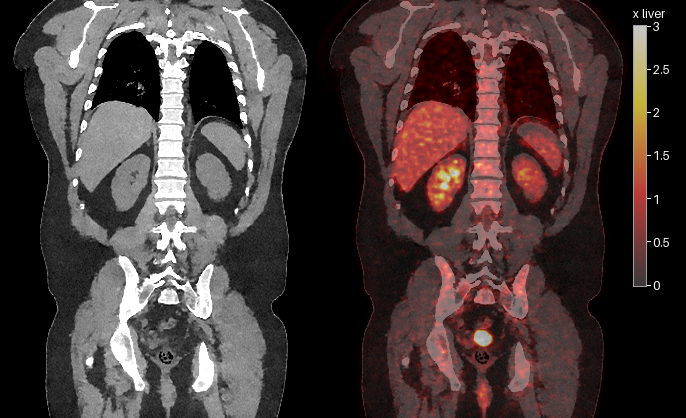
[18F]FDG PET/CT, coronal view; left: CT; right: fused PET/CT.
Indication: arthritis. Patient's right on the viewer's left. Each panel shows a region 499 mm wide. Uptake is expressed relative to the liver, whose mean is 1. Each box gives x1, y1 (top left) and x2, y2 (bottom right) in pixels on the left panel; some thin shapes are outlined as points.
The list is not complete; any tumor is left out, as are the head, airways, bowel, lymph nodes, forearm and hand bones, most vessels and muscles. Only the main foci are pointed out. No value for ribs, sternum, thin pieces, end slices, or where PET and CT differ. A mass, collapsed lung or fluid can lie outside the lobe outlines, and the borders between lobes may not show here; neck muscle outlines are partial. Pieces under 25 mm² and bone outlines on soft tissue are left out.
The plane lies in the back part of the trunk.
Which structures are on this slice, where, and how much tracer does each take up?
Structures:
Right adrenal gland: x1=146 y1=141 x2=148 y2=144
Left kidney: x1=196 y1=153 x2=230 y2=197; mean uptake 1.0 times the liver's
Right kidney: x1=112 y1=153 x2=148 y2=208; mean uptake 1.4 times the liver's
Liver: x1=79 y1=100 x2=151 y2=189; here 1.0 times the whole liver's mean
Left lower lobe: x1=189 y1=43 x2=242 y2=125; mean uptake 0.3 times the liver's
Right lower lobe: x1=91 y1=49 x2=159 y2=119; mean uptake 0.3 times the liver's
Left upper lobe: x1=204 y1=41 x2=210 y2=43
Right upper lobe: x1=103 y1=30 x2=151 y2=65; mean uptake 0.3 times the liver's
Spleen: x1=201 y1=121 x2=244 y2=168; mean uptake 0.6 times the liver's
Left deep back muscles: x1=177 y1=237 x2=213 y2=273 and x1=172 y1=6 x2=192 y2=37; mean uptake 0.2 times the liver's
Right deep back muscles: x1=145 y1=4 x2=167 y2=34 and x1=136 y1=245 x2=161 y2=272; mean uptake 0.2 times the liver's
Left gluteus maximus: x1=218 y1=292 x2=262 y2=417; mean uptake 0.2 times the liver's
Right gluteus maximus: x1=73 y1=302 x2=102 y2=417; mean uptake 0.2 times the liver's
Left gluteus medius: x1=211 y1=267 x2=229 y2=304; mean uptake 0.2 times the liver's
Right gluteus medius: x1=88 y1=258 x2=123 y2=334; mean uptake 0.2 times the liver's
Left psoas: x1=186 y1=189 x2=199 y2=218; mean uptake 0.1 times the liver's
Right psoas: x1=136 y1=189 x2=154 y2=233; mean uptake 0.2 times the liver's
Left ilium: x1=196 y1=264 x2=212 y2=317; mean uptake 0.6 times the liver's
Left ischium: x1=193 y1=342 x2=213 y2=391; mean uptake 0.4 times the liver's
Right ilium, acetabulum and ischium: outline 119,255 127,258 137,273 137,282 134,287 134,306 137,311 125,320 125,324 132,343 135,368 143,382 142,388 139,389 135,388 133,378 122,368 110,346 110,338 119,327 119,305 126,287 126,273 119,264; mean uptake 0.5 times the liver's
Sacrum: x1=135 y1=277 x2=164 y2=309 and outline 171,279 180,285 185,284 187,280 190,284 197,295 196,313 186,306 184,290 175,286 and x1=158 y1=289 x2=178 y2=302; mean uptake 0.5 times the liver's
Right femur: x1=87 y1=358 x2=90 y2=364
Left scapula: outline 224,6 224,7 225,8 226,8 229,10 239,10 240,9 243,9 244,10 245,10 245,13 241,13 239,15 239,20 240,21 240,23 241,24 242,24 242,27 249,35 249,38 250,39 251,39 251,43 252,44 252,49 253,50 254,50 254,54 255,55 256,55 256,59 255,59 252,57 252,48 251,47 250,47 250,43 249,42 249,40 246,38 246,35 245,34 245,33 244,32 243,32 243,29 242,28 241,28 241,26 239,24 239,21 238,20 238,18 237,17 236,17 236,15 234,13 232,13 231,12 230,12 230,11 228,9 224,9 and x1=257 y1=61 x2=263 y2=88
Right scapula: outline 89,0 101,6 116,4 97,10 85,31 83,43 78,51 78,60 73,68 69,64 71,51 81,42 85,26 93,17 93,10 88,5 85,5 86,1; mean uptake 0.3 times the liver's
Vertebrae (parts of 17 levels): x1=166 y1=8 x2=169 y2=13 and x1=168 y1=19 x2=171 y2=24 and x1=166 y1=29 x2=174 y2=35 and x1=152 y1=30 x2=192 y2=47 and x1=161 y1=45 x2=167 y2=54 and x1=175 y1=45 x2=183 y2=54 and x1=161 y1=63 x2=181 y2=75 and x1=161 y1=78 x2=182 y2=92 and x1=161 y1=93 x2=182 y2=107 and x1=159 y1=108 x2=182 y2=122 and x1=159 y1=124 x2=181 y2=138 and x1=158 y1=141 x2=182 y2=155 and x1=155 y1=159 x2=185 y2=174 and x1=154 y1=179 x2=184 y2=197 and x1=155 y1=200 x2=183 y2=212 and outline 177,220 181,220 181,223 186,227 192,227 193,225 195,231 180,231 178,227 177,232 181,240 181,247 175,246 174,239 170,236 165,247 161,249 163,235 160,231 151,231 152,228 158,227 165,222 165,227 169,232 172,232 and x1=156 y1=239 x2=160 y2=248 and x1=182 y1=243 x2=184 y2=247 and x1=163 y1=250 x2=174 y2=261 and x1=152 y1=267 x2=179 y2=278; mean uptake 0.8 times the liver's
Right ribs: outline 136,23 141,23 142,27 122,29 119,32 112,34 111,37 107,38 108,34 111,33 112,30 123,28 124,26 129,26 and x1=146 y1=35 x2=151 y2=40 and x1=155 y1=46 x2=160 y2=54 and x1=98 y1=49 x2=106 y2=58 and x1=158 y1=59 x2=162 y2=69 and x1=94 y1=68 x2=101 y2=75 and x1=88 y1=84 x2=95 y2=94 and x1=84 y1=100 x2=91 y2=109 and x1=80 y1=121 x2=86 y2=132 and x1=76 y1=148 x2=81 y2=160 and x1=73 y1=179 x2=76 y2=185 and x1=80 y1=204 x2=83 y2=208
Left ribs: x1=193 y1=31 x2=208 y2=40 and x1=218 y1=41 x2=229 y2=52 and x1=185 y1=46 x2=193 y2=53 and x1=180 y1=58 x2=187 y2=68 and x1=228 y1=63 x2=236 y2=72 and x1=182 y1=73 x2=184 y2=79 and x1=233 y1=80 x2=241 y2=89 and x1=237 y1=95 x2=243 y2=105 and x1=240 y1=113 x2=246 y2=123 and x1=244 y1=135 x2=249 y2=147 and x1=247 y1=159 x2=251 y2=170 and x1=246 y1=188 x2=248 y2=194 and x1=235 y1=208 x2=236 y2=213
On PET there is increased uptake at x1=119 y1=194 x2=126 y2=198, x1=121 y1=168 x2=142 y2=189 and x1=139 y1=180 x2=142 y2=182, in or next to the right kidney (highest among them: peak above 3 times the liver's mean, the top of the scale).
There is also increased uptake at x1=158 y1=330 x2=174 y2=346 (peak above 3 times the liver's mean, the top of the scale).